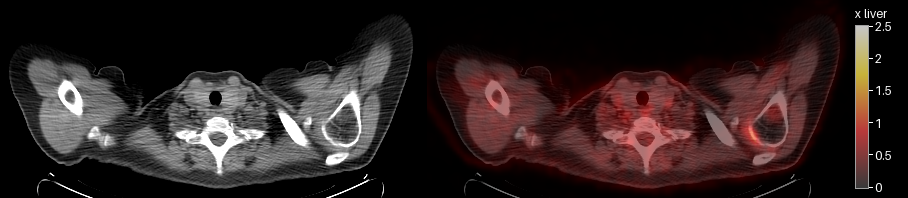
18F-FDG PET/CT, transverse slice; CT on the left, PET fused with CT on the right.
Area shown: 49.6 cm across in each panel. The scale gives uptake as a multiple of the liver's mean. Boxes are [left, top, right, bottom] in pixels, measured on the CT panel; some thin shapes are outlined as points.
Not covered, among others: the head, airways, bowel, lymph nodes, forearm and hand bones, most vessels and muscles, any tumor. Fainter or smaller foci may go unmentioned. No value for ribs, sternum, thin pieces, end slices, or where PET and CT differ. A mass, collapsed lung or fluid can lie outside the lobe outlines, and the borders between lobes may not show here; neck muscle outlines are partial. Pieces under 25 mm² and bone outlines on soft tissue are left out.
Level of the thoracic inlet.
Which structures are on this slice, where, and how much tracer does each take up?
On this slice:
- Left thyroid lobe: [216, 88, 235, 109]
- Right thyroid lobe: [196, 89, 212, 106]
- Left deep back muscles: [224, 147, 246, 168]; mean uptake 0.5 times the liver's
- Right deep back muscles: [190, 147, 212, 167]; mean uptake 0.4 times the liver's
- Left clavicle: [282, 115, 309, 146]
- Left humerus: [322, 92, 360, 148]; mean uptake 0.3 times the liver's
- Right humerus: [58, 81, 81, 114]; mean uptake 0.5 times the liver's
- Left scapula: [327, 149, 346, 163]
- Vertebrae (parts of two levels): [206, 117, 233, 126] and outline 225,124 235,135 243,136 247,141 234,144 226,150 221,159 221,172 218,173 216,158 209,148 202,143 189,143 186,139 200,134 205,128 224,127
- Right rib: [176, 130, 195, 138]
- Left rib: [232, 125, 263, 139]